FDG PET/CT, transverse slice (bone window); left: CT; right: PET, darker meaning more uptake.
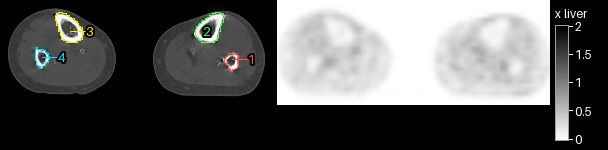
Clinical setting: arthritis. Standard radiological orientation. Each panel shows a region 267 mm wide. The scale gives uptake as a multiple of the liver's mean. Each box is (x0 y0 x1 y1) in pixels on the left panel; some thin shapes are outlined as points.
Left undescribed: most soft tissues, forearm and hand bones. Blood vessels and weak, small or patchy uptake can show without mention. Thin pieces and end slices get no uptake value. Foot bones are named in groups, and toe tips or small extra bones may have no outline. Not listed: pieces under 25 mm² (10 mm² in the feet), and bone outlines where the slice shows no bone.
The slice passes through the lower legs.
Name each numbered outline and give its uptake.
1: left fibula
2: left tibia, mean uptake 0.2 times the liver's
3: right tibia, mean uptake 0.2 times the liver's
4: right fibula